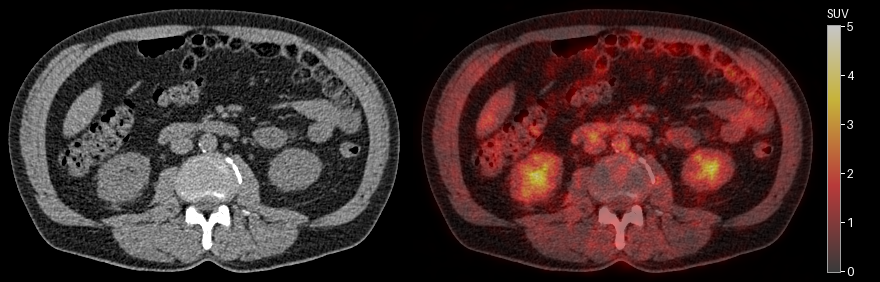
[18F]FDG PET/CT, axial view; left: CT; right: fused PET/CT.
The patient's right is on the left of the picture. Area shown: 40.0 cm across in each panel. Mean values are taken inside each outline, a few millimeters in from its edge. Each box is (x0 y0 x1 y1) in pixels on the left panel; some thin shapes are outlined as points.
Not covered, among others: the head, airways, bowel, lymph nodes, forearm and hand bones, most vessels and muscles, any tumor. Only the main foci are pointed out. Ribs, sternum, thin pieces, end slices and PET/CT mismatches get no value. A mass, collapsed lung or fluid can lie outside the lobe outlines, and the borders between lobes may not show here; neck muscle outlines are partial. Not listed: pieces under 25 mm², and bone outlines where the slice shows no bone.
Abdomen.
Anatomy and uptake:
Left kidney: (268 148 321 191); SUVmean 2.0
Right kidney: (96 152 150 201); SUVmean 2.2
Liver: (62 81 103 137)
Aorta: (199 134 217 151); SUVmean 1.9
Inferior vena cava: (170 137 192 153); SUVmean 1.7
Left deep back muscles: (215 217 292 257); SUVmean 0.8
Right deep back muscles: (119 220 200 259); SUVmean 0.8
Left psoas: (238 161 258 205); SUVmean 1.1
Right psoas: (155 169 175 208); SUVmean 1.0
Vertebrae (parts of two levels): (219 206 229 224) and (187 209 192 221) and outline 193,212 201,215 205,222 216,212 223,215 223,222 216,221 210,228 210,245 207,248 202,242 204,229 198,222 191,222